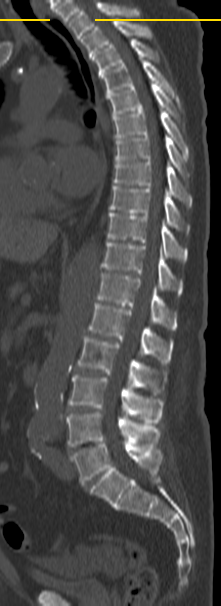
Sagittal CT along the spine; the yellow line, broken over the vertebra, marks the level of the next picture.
The slice is at T1.
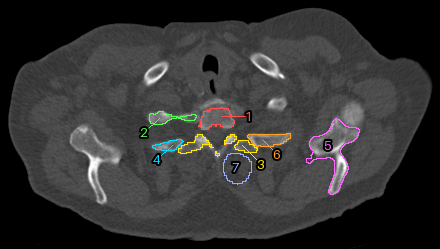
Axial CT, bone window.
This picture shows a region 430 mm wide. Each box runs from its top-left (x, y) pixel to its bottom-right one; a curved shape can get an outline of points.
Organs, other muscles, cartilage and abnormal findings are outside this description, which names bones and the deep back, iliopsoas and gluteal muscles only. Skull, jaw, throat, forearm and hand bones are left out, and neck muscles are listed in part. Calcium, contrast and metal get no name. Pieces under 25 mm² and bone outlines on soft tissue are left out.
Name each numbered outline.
1: T1 vertebra
2: right 1st rib
3: T2 vertebra
4: right 2nd rib
5: left scapula
6: left 2nd rib
7: left deep back muscles
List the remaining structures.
Part of C7: (198, 97) to (225, 109)
Left 1st rib: (267, 97) to (285, 110) and (234, 108) to (239, 113)
Left clavicle: (249, 52) to (284, 79)
Right clavicle: (143, 61) to (168, 86)
Left humerus: (336, 101) to (364, 127)
Right scapula: (69, 124) to (124, 204)
Right deep back muscles: (178, 151) to (209, 184)